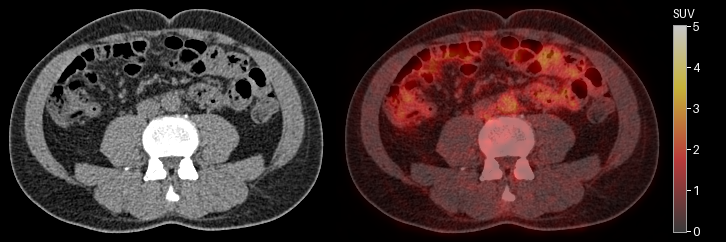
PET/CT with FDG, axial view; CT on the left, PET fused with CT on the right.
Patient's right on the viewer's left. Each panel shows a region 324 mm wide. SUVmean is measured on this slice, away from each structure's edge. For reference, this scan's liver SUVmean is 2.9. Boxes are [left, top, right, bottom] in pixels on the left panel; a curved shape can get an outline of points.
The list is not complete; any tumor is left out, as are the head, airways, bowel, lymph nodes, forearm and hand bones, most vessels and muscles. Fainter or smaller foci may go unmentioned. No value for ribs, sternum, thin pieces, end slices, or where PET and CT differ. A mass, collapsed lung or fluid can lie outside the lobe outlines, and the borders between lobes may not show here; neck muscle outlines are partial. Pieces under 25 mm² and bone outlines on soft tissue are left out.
Abdominal level.
The aorta is at [161, 91, 180, 110], mean SUV 2.1, below the liver. IVC [136, 99, 158, 116]: mean SUV 1.3, below the liver. The left paraspinal muscles are at [179, 170, 243, 215], mean SUV 0.6. Right paraspinal muscles, [96, 173, 165, 217], mean SUV 0.6. Left psoas muscle, [196, 114, 235, 160], mean SUV 0.6. Right psoas muscle, [103, 114, 143, 163], mean SUV 0.7. Vertebrae (parts of two levels): [143, 117, 197, 180] and [152, 168, 165, 178] and [178, 168, 191, 178] and [167, 188, 177, 200].